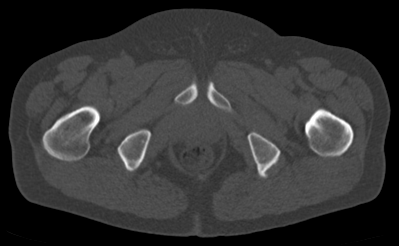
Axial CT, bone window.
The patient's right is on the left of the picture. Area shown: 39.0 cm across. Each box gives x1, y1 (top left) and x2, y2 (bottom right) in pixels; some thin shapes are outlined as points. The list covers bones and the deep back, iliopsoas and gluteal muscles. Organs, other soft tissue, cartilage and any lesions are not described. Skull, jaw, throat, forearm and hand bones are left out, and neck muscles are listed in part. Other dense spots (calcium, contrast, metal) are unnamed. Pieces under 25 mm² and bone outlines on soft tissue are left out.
Pelvic level.
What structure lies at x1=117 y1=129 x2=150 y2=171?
Right ischium.
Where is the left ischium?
At x1=246 y1=132 x2=279 y2=177.
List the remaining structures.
Left pubic bone: x1=206 y1=81 x2=233 y2=116
Left femur: x1=305 y1=108 x2=353 y2=157
Left gluteus maximus: x1=217 y1=160 x2=358 y2=219
Right iliopsoas: x1=80 y1=73 x2=107 y2=102
Right pubic bone: x1=174 y1=81 x2=198 y2=105
Left iliopsoas: x1=300 y1=93 x2=318 y2=112
Right femur: x1=43 y1=105 x2=100 y2=161
Right gluteus maximus: x1=43 y1=160 x2=182 y2=217